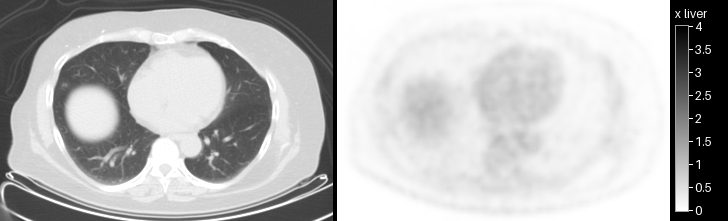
[18F]FDG PET/CT, transverse slice (lung window); left: CT; right: PET, darker meaning more uptake.
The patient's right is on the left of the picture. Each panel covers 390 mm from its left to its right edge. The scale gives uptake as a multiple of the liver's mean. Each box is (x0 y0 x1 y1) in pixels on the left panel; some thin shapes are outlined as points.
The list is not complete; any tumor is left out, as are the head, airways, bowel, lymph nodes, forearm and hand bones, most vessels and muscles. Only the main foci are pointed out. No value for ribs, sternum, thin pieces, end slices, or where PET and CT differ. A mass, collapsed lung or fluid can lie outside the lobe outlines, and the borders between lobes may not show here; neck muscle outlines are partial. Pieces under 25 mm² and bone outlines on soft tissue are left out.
Lower chest and upper abdomen.
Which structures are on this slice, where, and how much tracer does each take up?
Liver (70 91 112 134): mean uptake on this slice 0.9 times the whole liver's mean. Left lower lobe (184 103 272 183): mean uptake 0.2 times the liver's. The right lower lobe is at (52 95 158 184), mean uptake 0.3 times the liver's. Right middle lobe, (54 41 157 108), mean uptake 0.3 times the liver's. The left upper lobe is at (197 41 270 119), mean uptake 0.2 times the liver's. Myocardium at outline 199,57 213,60 223,79 222,97 217,109 201,121 195,118 211,105 217,86 214,71 208,64 197,63 184,85 167,98 166,95 184,67. Left atrium, (156 105 194 131), mean uptake 0.7 times the liver's. Right atrium, (126 75 163 122), mean uptake 0.7 times the liver's. The left ventricle is at (168 63 216 117), mean uptake 0.8 times the liver's. The right ventricle is at (146 52 193 95), mean uptake 0.7 times the liver's. Aorta (181 135 200 156): mean uptake 0.8 times the liver's. Left deep back muscles, (169 180 199 195), mean uptake 0.4 times the liver's. The right deep back muscles are at (134 179 161 195), mean uptake 0.5 times the liver's. The sternum is at (152 33 173 43). Vertebrae (parts of two levels): outline 160,140 168,140 175,146 177,152 175,165 185,180 178,175 166,176 172,169 167,162 162,162 157,167 162,176 151,174 154,166 154,145 and (160 179 169 189). The right ribs are at (54 55 67 69) and (46 87 52 107) and (54 129 64 153) and (103 177 137 190). Left ribs: (224 41 241 55) and (267 76 275 91) and (272 103 278 120) and (259 135 270 159) and (195 179 223 188).